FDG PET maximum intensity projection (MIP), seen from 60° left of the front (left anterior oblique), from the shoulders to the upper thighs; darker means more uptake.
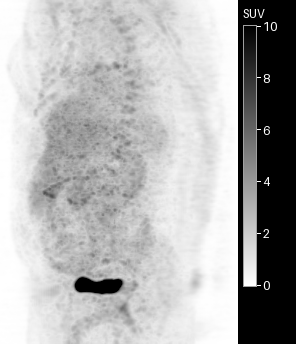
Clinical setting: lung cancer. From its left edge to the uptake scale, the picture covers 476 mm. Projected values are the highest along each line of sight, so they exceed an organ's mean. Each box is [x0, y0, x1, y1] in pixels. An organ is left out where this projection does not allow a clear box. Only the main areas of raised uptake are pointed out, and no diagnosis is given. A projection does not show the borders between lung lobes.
Organs that stand out:
- Liver: [21, 94, 119, 221]; projected value about SUV 3.5
- Left kidney: [113, 146, 148, 207]; peak SUV 5.3 in this picture
- Right kidney: [59, 163, 100, 216]; peak SUV 6.0 in this picture
- Urinary bladder: [71, 272, 126, 299]; peak above SUV 10, the top of the scale
A focus of increased uptake lies in the chest, left of the midline, at [112, 61, 122, 69]; peak SUV 5.4 in this picture. Focal uptake over the liver, at [52, 167, 57, 173]: peak SUV 5.2 in this picture. There is a focus of increased uptake in the chest, left of the midline (peak SUV 4.7 in this picture), at [87, 62, 103, 75].
Further areas of uptake project over the abdomen or pelvis at [42, 177, 71, 202], [117, 302, 130, 317], [124, 140, 131, 146] and [81, 175, 90, 180]; brightest of these: peak SUV 6.8 in this picture.